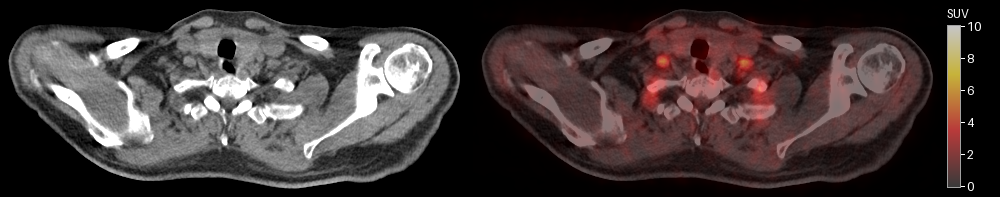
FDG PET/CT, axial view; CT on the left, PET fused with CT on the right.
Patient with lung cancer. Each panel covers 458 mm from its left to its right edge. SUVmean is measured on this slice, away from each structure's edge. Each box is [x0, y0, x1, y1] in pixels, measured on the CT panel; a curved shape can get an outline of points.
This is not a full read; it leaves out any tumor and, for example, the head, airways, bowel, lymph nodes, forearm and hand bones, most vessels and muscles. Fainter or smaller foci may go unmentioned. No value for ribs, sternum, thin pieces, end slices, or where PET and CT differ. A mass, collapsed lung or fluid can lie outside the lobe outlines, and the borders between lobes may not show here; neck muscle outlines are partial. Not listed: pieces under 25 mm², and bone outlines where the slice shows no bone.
The slice passes through the thoracic inlet.
On this slice:
- Left thyroid lobe: [236, 37, 255, 66]; SUVmean 1.7
- Right thyroid lobe: [200, 34, 222, 56]; SUVmean 1.9
- Left deep back muscles: [232, 117, 263, 146]; SUVmean 1.0
- Right deep back muscles: [190, 114, 220, 140]; SUVmean 0.9
- Left clavicle: [299, 35, 328, 50]
- Right clavicle: [101, 38, 139, 58]; SUVmean 0.4
- Left humerus: [383, 44, 431, 92]; SUVmean 0.5
- Left scapula: outline 369,44 379,48 372,63 382,68 393,95 379,94 374,111 320,141 308,157 304,143 334,128 353,110 355,72 362,51; SUVmean 0.8
- Right scapula: outline 50,41 58,43 63,56 47,71 47,81 74,92 98,122 121,133 128,120 128,96 115,81 121,81 134,94 133,107 147,115 149,130 125,133 121,143 100,142 76,110 42,82 37,84 35,81 35,59 and [71, 51, 101, 69]; SUVmean 0.7
- Vertebrae (parts of two levels): [212, 75, 246, 97] and [207, 97, 219, 105] and [206, 98, 219, 111] and [237, 101, 265, 122] and [192, 104, 206, 119] and [233, 107, 246, 113] and [221, 134, 226, 143]; SUVmean 1.6
- Right ribs: [204, 78, 213, 85] and [175, 80, 198, 91] and [184, 104, 193, 113]
- Left ribs: [275, 80, 292, 91] and [260, 105, 302, 119]
A focus of increased uptake lies in the lower neck, right of the midline, at [184, 54, 196, 68]; peak SUV 5.3 in this picture. A focus of increased uptake lies in the lower neck, left of the midline, at [263, 56, 279, 74]; peak SUV 5.2 in this picture. There is a focus of increased uptake in the lower neck, left of the midline, next to a left rib (peak SUV 4.3 in this picture), at [280, 86, 295, 105]. Focal uptake in the lower neck, right of the midline, next to a right rib, at [172, 88, 184, 105]: peak SUV 3.8 in this picture. There is a focus of increased uptake in the lower neck, right of the midline, next to a right rib (peak SUV 3.4 in this picture), at [176, 76, 185, 85]. A focus of increased uptake lies in the lower neck, left of the midline, next to a left rib, at [284, 78, 292, 83]; peak SUV 3.0 in this picture.